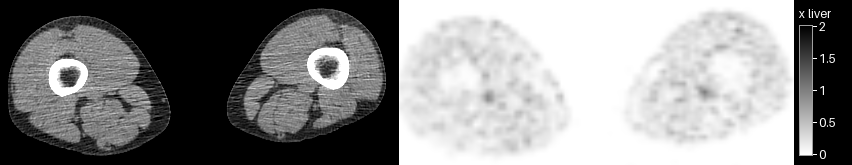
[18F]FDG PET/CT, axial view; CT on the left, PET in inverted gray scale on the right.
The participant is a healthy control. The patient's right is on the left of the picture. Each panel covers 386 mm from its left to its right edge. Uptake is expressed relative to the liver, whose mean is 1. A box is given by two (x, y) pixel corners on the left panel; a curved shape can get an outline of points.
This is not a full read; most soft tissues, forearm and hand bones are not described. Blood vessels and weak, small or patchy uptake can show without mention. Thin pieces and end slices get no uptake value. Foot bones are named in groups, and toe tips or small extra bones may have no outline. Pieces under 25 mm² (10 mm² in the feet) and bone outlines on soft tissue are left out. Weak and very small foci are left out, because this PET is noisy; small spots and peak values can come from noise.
The slice passes through the thighs.
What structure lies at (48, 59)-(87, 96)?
Right femur, mean uptake 0.1 times the liver's.
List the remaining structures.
Left femur: (307, 47)-(349, 89); mean uptake 0.1 times the liver's